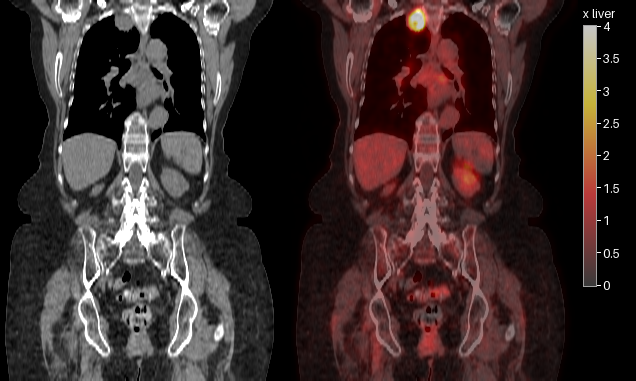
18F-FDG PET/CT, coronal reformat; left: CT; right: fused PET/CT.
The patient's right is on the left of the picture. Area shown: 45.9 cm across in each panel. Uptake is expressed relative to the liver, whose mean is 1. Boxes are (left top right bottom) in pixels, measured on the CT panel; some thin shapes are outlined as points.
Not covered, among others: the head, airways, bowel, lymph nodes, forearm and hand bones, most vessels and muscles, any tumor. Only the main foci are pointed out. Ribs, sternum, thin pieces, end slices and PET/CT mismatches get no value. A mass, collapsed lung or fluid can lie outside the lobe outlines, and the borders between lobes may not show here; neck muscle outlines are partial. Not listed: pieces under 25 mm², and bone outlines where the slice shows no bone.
The plane lies in the back part of the trunk.
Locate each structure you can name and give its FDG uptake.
Left kidney, (160 169 189 199), mean uptake 1.4 times the liver's. The right kidney is at (90 184 104 196). Liver, (62 134 115 189), here 1.0 times the whole liver's mean. Left lower lobe (152 81 205 140): mean uptake 0.3 times the liver's. Right lower lobe (64 84 134 146): mean uptake 0.4 times the liver's. The right middle lobe is at (75 75 103 99), mean uptake 0.3 times the liver's. Left upper lobe (152 12 200 86): mean uptake 0.3 times the liver's. The right upper lobe is at (76 16 136 80), mean uptake 0.3 times the liver's. Spleen, (160 131 202 174), mean uptake 0.8 times the liver's. Aorta, (149 106 168 130) and (147 41 166 61), mean uptake 0.8 times the liver's. Pulmonary artery at (157 62 170 77) and (111 72 115 77). Left gluteus maximus, (210 272 230 314), mean uptake 0.4 times the liver's. The right gluteus maximus is at (42 269 68 352) and (56 362 60 368), mean uptake 0.4 times the liver's. Left gluteus medius (185 234 210 293): mean uptake 0.4 times the liver's. Right gluteus medius, (67 234 82 289), mean uptake 0.4 times the liver's. Right psoas: (117 172 121 180). Left ilium, acetabulum and ischium (168 225 197 355): mean uptake 0.4 times the liver's. Right hip bone (78 228 110 355): mean uptake 0.5 times the liver's. Sacrum (96 234 123 271) and (144 234 171 271): mean uptake 0.6 times the liver's. Left clavicle at (182 3 192 11). Right clavicle: (98 0 104 8). Left femur at (215 325 222 339). Left humerus, (204 0 228 24), mean uptake 0.2 times the liver's. The right humerus is at (56 0 82 18), mean uptake 0.3 times the liver's. Left scapula at (204 19 219 36) and (215 75 220 102) and (191 6 198 15). Right scapula: (55 53 61 96) and (64 12 80 24). Vertebrae (parts of 11 levels), (151 0 155 2) and (132 6 151 18) and (136 19 148 30) and (129 112 142 121) and (124 122 147 140) and (122 141 148 158) and (123 156 147 171) and (122 178 130 189) and (140 178 148 189) and outline 124,190 127,190 130,203 133,200 140,200 144,190 147,197 153,197 156,200 156,205 144,205 141,214 138,214 137,208 133,208 132,218 130,218 127,206 123,202 113,205 113,197 115,200 121,200 and outline 124,206 126,206 130,219 133,218 133,215 141,215 145,206 151,218 153,219 154,215 156,215 158,221 153,221 152,224 150,221 145,221 142,233 137,221 127,230 125,219 120,221 and (118 222 132 239) and (137 225 153 239), mean uptake 0.8 times the liver's. Right ribs at (100 12 110 21) and (83 25 88 30) and (78 41 81 46) and (72 62 75 68) and (70 75 73 80) and (70 84 73 90) and (69 97 72 105) and (64 119 67 127) and (59 144 60 152) and (59 175 60 183). The left ribs are at (163 6 175 15) and (190 25 195 30) and (197 37 200 43) and (200 50 203 55) and (201 62 204 68) and (201 75 204 80) and (201 84 204 93) and (201 100 204 108) and (204 122 205 130) and (206 147 208 152) and (204 172 207 180).
A focus of increased uptake lies in the chest, right of the midline, next to the right upper lobe and the spine, at (116 6 135 33); peak above 4 times the liver's mean, the top of the scale.